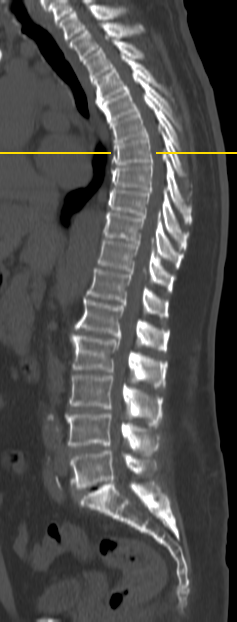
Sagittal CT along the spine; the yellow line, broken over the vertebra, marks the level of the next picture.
The line crosses the T7 vertebral body.
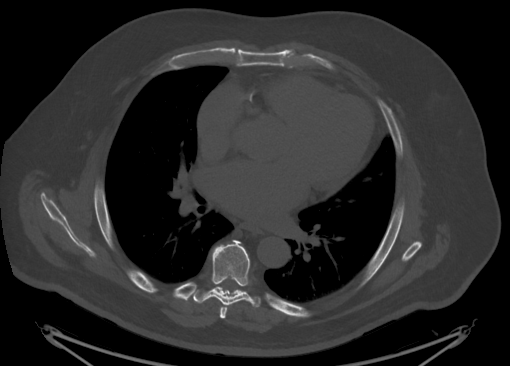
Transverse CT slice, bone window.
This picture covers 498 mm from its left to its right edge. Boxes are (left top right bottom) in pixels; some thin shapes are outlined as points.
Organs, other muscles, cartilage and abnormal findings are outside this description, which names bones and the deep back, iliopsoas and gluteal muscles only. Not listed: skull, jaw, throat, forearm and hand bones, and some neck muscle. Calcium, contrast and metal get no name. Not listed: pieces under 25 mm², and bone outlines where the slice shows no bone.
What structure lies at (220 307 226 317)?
Part of T6.
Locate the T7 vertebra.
At (212 240 248 286) and (194 287 260 306).
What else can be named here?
Right 6th rib: (129 272 157 292)
Left scapula: (402 241 420 260)
Right 7th rib: (173 283 196 298)
Left 7th rib: (265 293 307 316)
Right 4th rib: (153 58 176 73)
Right scapula: outline 42,193 56,205 73,233 95,256 77,245 63,226 49,216 42,203
Left deep back muscles: (231 304 275 323)
Left 6th rib: outline 400,206 402,215 395,240 375,273 360,286
Right deep back muscles: (176 300 218 319)
Sternum: (237 50 286 65)
Left 5th rib: outline 379,101 389,109 397,127 402,146 400,157 396,153
Right 5th rib: (95 187 112 248)